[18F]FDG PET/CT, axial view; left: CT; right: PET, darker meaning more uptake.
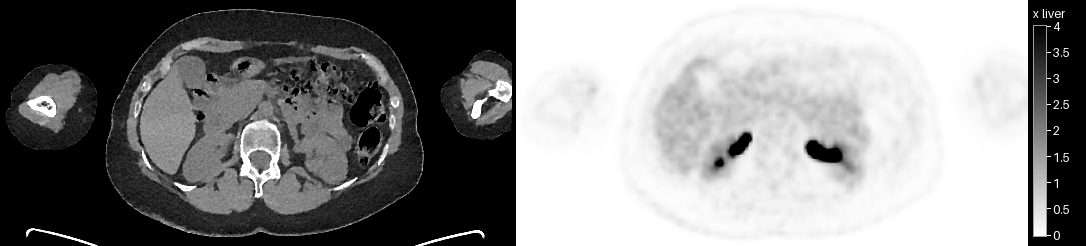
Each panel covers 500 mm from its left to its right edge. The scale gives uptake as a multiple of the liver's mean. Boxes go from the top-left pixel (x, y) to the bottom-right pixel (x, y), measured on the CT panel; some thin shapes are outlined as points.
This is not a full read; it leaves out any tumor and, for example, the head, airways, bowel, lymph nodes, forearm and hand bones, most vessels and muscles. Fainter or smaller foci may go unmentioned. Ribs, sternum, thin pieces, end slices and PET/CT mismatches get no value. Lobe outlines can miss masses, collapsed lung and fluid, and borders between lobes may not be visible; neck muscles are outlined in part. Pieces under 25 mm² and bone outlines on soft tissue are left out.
Abdominal level.
Gallbladder, (175, 56) to (205, 86), mean uptake 0.6 times the liver's. The left kidney is at (301, 136) to (347, 181), mean uptake 1.6 times the liver's. Right kidney (183, 135) to (226, 180): mean uptake 2.5 times the liver's. Liver (140, 67) to (194, 172): here 1.0 times the whole liver's mean. Pancreas (216, 81) to (260, 109): mean uptake 0.8 times the liver's. The stomach is at (233, 58) to (261, 75). Aorta at (258, 101) to (272, 117). Inferior vena cava (227, 104) to (251, 120): mean uptake 0.8 times the liver's. Left deep back muscles (266, 174) to (322, 212): mean uptake 0.2 times the liver's. Right deep back muscles (195, 173) to (251, 210): mean uptake 0.2 times the liver's. Left humerus outline (499, 78) (511, 86) (509, 100) (502, 103) (493, 97) (487, 98) (481, 107) (481, 114) (476, 118) (471, 117) (474, 103) (477, 99) (484, 98): mean uptake 0.1 times the liver's. Right humerus, (27, 95) to (56, 117), mean uptake 0.1 times the liver's. The vertebrae (parts of two levels) are at (239, 121) to (280, 178) and (245, 167) to (272, 197), mean uptake 0.5 times the liver's. Right ribs: (141, 82) to (150, 90) and (134, 102) to (140, 116) and (141, 151) to (151, 169) and (175, 184) to (196, 190). Left ribs at (391, 116) to (394, 127) and (378, 145) to (387, 164) and (334, 177) to (356, 190).
Increased uptake in or close to the left kidney lies at (289, 140) to (334, 168); peak over 4 x liver, where the scale ends. Increased uptake in or close to the right kidney lies at (195, 156) to (208, 170) and (210, 132) to (235, 158); highest among them: peak over 4 x liver, where the scale ends.